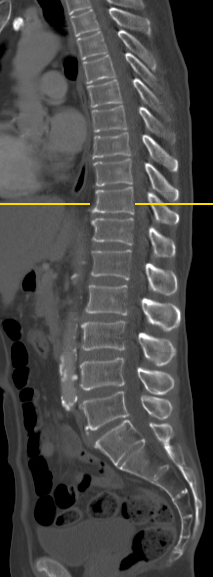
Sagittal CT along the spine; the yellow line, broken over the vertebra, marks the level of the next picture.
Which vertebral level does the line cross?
Level: T11.
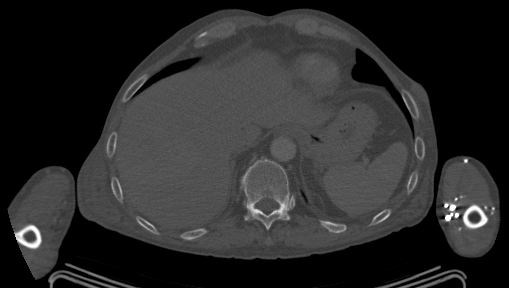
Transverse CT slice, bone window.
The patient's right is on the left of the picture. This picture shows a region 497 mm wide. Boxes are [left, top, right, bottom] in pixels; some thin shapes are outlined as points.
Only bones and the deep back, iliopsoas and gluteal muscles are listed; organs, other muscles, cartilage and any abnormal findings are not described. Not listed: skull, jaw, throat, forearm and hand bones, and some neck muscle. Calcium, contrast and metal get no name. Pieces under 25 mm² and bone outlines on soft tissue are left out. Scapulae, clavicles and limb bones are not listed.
T11: [241, 159, 290, 228]. The left rib 7 is at [401, 90, 417, 118]. Left rib 8: [415, 138, 424, 160]. Left rib 9 at [408, 172, 417, 194]. The left rib 10 is at [369, 210, 390, 225]. Left rib 11: [320, 219, 342, 232] and [289, 197, 294, 208]. Right rib 7 at [123, 75, 145, 102]. The right rib 8 is at [107, 132, 116, 157]. Right rib 9: [112, 178, 122, 203]. Right rib 10: [137, 216, 159, 234]. Right rib 11: [181, 229, 207, 239]. The left paraspinal muscles are at [274, 221, 328, 245]. The right paraspinal muscles are at [208, 223, 262, 245].